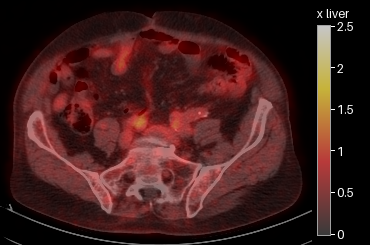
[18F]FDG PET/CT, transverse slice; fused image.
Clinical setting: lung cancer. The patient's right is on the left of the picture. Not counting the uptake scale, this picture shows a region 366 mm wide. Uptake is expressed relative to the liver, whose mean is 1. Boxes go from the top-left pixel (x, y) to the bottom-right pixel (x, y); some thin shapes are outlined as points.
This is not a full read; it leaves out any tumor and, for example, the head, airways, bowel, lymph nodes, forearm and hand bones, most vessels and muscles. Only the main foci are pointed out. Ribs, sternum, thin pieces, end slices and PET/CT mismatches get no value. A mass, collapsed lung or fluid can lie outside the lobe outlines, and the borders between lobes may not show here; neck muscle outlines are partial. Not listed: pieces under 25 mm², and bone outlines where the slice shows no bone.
Pelvis.
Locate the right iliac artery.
At (126, 117) to (144, 128).
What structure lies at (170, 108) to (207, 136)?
Left iliac artery, mean uptake 0.8 times the liver's.
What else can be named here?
Right gluteus medius: outline (27, 141) (84, 181) (95, 200) (87, 200) (38, 176) (28, 161); mean uptake 0.4 times the liver's
Left gluteus medius: outline (274, 124) (280, 126) (284, 138) (274, 169) (262, 178) (242, 184) (215, 199) (209, 199) (209, 194) (232, 168) (266, 145); mean uptake 0.4 times the liver's
Left psoas: (192, 120) to (219, 144); mean uptake 0.4 times the liver's
Left ilium: outline (260, 99) (271, 105) (261, 139) (223, 171) (203, 198) (200, 209) (188, 217) (187, 195) (202, 167) (226, 162) (247, 143); mean uptake 0.5 times the liver's
Left gluteus maximus: (203, 192) to (243, 215); mean uptake 0.3 times the liver's
Right deep back muscles: (115, 198) to (145, 217); mean uptake 0.4 times the liver's
Left iliacus: outline (251, 105) (255, 107) (256, 115) (248, 140) (235, 152) (216, 162) (210, 162) (209, 154) (216, 146) (233, 137); mean uptake 0.4 times the liver's
Right ilium: outline (37, 111) (42, 113) (46, 136) (53, 148) (77, 167) (97, 174) (110, 197) (110, 212) (101, 207) (87, 180) (80, 173) (29, 137) (28, 120); mean uptake 0.5 times the liver's
Right iliac vein: (119, 129) to (132, 147)
Left deep back muscles: (158, 204) to (182, 219); mean uptake 0.4 times the liver's
Left iliac vein: (146, 125) to (179, 145); mean uptake 0.8 times the liver's
Right psoas: (94, 119) to (119, 150); mean uptake 0.5 times the liver's
Vertebra: (146, 138) to (161, 143)
Sacrum: (100, 146) to (200, 203); mean uptake 0.5 times the liver's
Right iliopsoas: outline (51, 133) (55, 136) (57, 142) (66, 154) (72, 157) (78, 155) (86, 155) (93, 160) (96, 164) (96, 167) (95, 168) (88, 168) (74, 162) (71, 157) (66, 155) (58, 149) (51, 137)